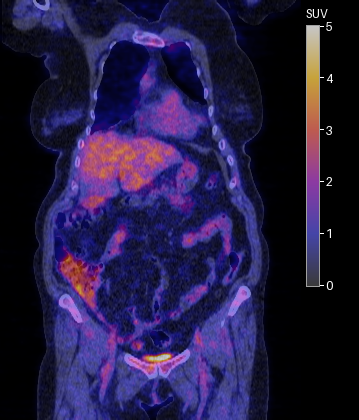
PET/CT with FDG, coronal view; PET fused with CT.
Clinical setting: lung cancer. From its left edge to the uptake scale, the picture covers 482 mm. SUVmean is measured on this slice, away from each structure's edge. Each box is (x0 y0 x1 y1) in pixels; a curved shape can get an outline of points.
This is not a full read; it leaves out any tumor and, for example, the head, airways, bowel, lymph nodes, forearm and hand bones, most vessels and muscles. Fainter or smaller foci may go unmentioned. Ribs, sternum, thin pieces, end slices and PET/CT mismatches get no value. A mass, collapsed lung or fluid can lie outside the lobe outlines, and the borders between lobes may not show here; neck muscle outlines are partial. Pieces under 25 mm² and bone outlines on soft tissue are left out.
The plane lies in the front part of the trunk.
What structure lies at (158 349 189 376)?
Left pubic bone, SUVmean 1.9.
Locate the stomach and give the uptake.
At (176 161 197 192) and (129 195 140 205); SUVmean 1.6.
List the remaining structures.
Left upper lobe: (161 43 204 102); SUVmean 0.5
Pancreas: (142 187 184 205); SUVmean 1.4
Right pubic bone: (125 352 156 378); SUVmean 2.2
Right upper lobe: (98 41 147 100); SUVmean 0.4
Right gluteus minimus: (67 317 69 320)
Right ribs: (110 43 114 48) and (101 62 103 72) and (94 92 97 98) and (91 111 94 119) and (86 127 90 134) and (78 139 83 147) and (75 156 79 166) and (71 182 75 188)
Left gluteus minimus: (238 304 244 314)
Right external iliac or femoral vein: (108 339 116 366)
Left iliopsoas: (200 296 234 366); SUVmean 1.0
Right humerus: (32 0 48 10); SUVmean 0.7
Right ilium: (59 294 80 321); SUVmean 1.6
Left external iliac or femoral artery: (194 328 200 335)
Right external iliac or femoral artery: (108 332 114 340)
Sternum: (136 32 163 46)
Aorta: (140 75 149 85)
Right middle lobe: (91 97 135 132); SUVmean 0.7
Liver: (80 131 181 200); SUVmean 2.4
Gallbladder: (81 191 103 207); SUVmean 2.3
Left ilium: (228 285 249 314); SUVmean 1.7
Urinary bladder: (142 352 172 361); peak above SUV 5, the top of the scale
Right ventricle: (145 90 195 138); SUVmean 1.6
Right iliopsoas: (81 313 108 374); SUVmean 1.1
Left ribs: (185 43 190 46) and (196 69 198 76) and (204 88 205 98) and (208 107 211 117) and (212 126 215 134) and (218 141 222 149) and (227 156 232 164) and (230 178 235 186)
Left external iliac or femoral vein: (192 334 199 351)